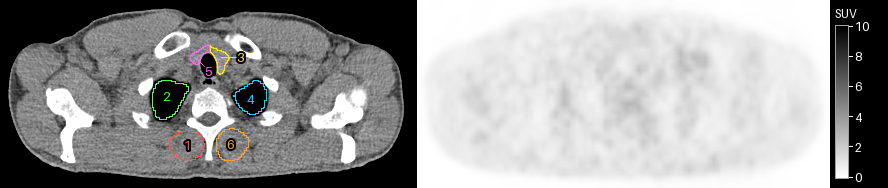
PET/CT with FDG, axial slice; CT on the left, PET in inverted gray scale on the right.
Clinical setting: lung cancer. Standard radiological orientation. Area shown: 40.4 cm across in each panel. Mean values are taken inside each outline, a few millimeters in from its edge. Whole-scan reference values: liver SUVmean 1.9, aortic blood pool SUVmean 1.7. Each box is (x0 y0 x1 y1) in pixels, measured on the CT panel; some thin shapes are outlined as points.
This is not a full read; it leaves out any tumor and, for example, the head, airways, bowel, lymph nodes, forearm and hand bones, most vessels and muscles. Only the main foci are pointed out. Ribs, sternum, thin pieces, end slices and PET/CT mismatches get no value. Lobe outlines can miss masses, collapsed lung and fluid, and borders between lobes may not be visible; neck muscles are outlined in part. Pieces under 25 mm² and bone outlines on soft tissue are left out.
The slice passes through the thoracic inlet.
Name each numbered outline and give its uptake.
1: right paraspinal muscles, mean SUV 1.0
2: upper lobe of the right lung, mean SUV 0.8, below the liver
3: left lobe of the thyroid
4: upper lobe of the left lung
5: right lobe of the thyroid
6: left paraspinal muscles, mean SUV 1.4
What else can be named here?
Left clavicle: (226 34 261 59); mean SUV 1.0
Right clavicle: (153 32 189 58); mean SUV 1.1
Left humerus: (348 87 367 106)
Left scapula: (311 92 363 162); mean SUV 1.1
Right scapula: (46 88 94 162); mean SUV 1.4
Vertebra: outline 205,90 216,91 224,100 225,112 235,120 216,134 210,148 210,159 206,159 208,145 205,137 195,127 186,124 193,119 210,128 222,119 212,110 193,115 194,97; mean SUV 2.1
Right ribs: (139 80 152 94) and (133 114 148 127)
Left ribs: (264 78 277 90) and (261 112 280 125)